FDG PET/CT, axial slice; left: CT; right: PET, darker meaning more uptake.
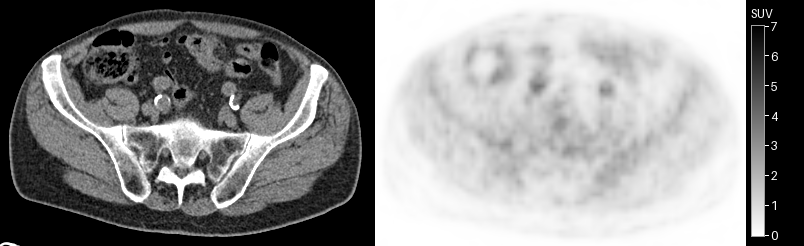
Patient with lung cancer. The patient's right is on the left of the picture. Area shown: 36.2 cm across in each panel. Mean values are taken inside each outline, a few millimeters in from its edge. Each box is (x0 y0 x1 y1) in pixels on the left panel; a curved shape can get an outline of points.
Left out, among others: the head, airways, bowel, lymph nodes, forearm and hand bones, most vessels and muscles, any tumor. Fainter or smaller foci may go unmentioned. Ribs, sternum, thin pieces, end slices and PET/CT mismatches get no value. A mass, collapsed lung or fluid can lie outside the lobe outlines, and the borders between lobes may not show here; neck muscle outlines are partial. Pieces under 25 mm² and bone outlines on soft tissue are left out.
Pelvis.
Structures:
- Left iliac artery: (230 96 238 110) and (224 85 230 91)
- Right iliac artery: (154 94 164 105)
- Left iliac vein: (222 109 237 127)
- Right iliac vein: (141 102 155 115)
- Left paraspinal muscles: (185 189 210 215); mean SUV 0.9
- Right paraspinal muscles: (150 185 173 208); mean SUV 0.6
- Left gluteus maximus: (231 176 314 213); mean SUV 0.8
- Right gluteus maximus: (61 169 121 202); mean SUV 0.8
- Left gluteus medius: outline 335,99 340,99 347,109 343,142 337,155 317,167 258,181 256,172 265,160 282,149 310,139 327,125; mean SUV 1.0
- Right gluteus medius: (27 100 110 176); mean SUV 1.0
- Left gluteus minimus: outline 325,86 327,111 323,125 314,135 282,145 315,121
- Right gluteus minimus: (45 100 72 124)
- Left iliopsoas muscle: (242 71 309 135); mean SUV 1.0
- Right iliopsoas muscle: (65 79 138 124); mean SUV 1.1
- Left iliac bone: outline 311,65 320,65 327,71 318,91 314,118 297,135 271,147 253,171 243,193 230,204 218,207 211,199 214,186 224,181 244,153 251,134 270,136 295,116 310,88; mean SUV 1.8
- Right iliac bone: outline 53,54 60,56 61,79 78,110 97,125 105,128 120,125 123,128 121,141 143,171 147,182 146,198 134,201 122,190 113,160 101,140 67,118 51,101 44,84 42,62; mean SUV 1.6
- Sacrum: (124 120 249 202); mean SUV 1.8